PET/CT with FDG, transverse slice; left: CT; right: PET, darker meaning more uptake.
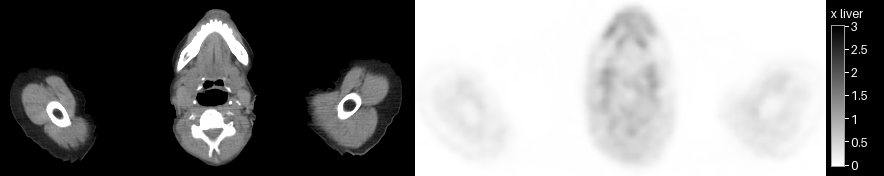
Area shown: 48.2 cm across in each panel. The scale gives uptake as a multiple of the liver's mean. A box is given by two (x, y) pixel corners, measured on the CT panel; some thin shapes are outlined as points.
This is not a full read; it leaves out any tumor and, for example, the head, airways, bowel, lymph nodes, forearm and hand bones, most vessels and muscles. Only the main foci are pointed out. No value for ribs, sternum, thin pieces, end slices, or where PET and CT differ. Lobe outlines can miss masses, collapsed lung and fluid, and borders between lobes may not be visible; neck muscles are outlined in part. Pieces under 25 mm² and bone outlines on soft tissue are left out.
Level of the middle cervical spine.
On this slice:
- Left deep back muscles (part): (222, 144)-(229, 151)
- Left humerus: (338, 92)-(361, 118); mean uptake 0.2 times the liver's
- Right humerus: (46, 100)-(69, 126); mean uptake 0.1 times the liver's
- Cervical vertebrae (parts of two levels): (201, 110)-(220, 121) and (191, 117)-(234, 151)